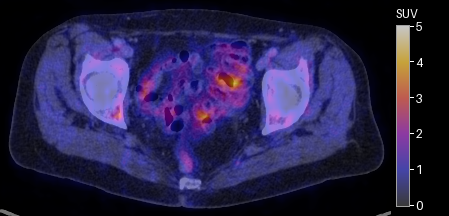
PET/CT with FDG, axial slice; PET fused with CT.
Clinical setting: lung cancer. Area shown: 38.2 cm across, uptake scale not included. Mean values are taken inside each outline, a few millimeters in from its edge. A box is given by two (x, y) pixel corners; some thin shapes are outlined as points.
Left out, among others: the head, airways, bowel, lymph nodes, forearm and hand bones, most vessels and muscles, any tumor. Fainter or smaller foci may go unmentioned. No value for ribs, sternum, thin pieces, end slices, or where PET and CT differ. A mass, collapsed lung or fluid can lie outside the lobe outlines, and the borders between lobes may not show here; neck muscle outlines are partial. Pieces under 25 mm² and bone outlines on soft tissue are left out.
The slice passes through the pelvis.
[{"structure": "left external iliac or femoral artery", "location": "(267, 47)-(277, 55)"}, {"structure": "right external iliac or femoral artery", "location": "(114, 38)-(122, 46)"}, {"structure": "left external iliac or femoral vein", "location": "(257, 55)-(270, 69)"}, {"structure": "right external iliac or femoral vein", "location": "(120, 44)-(133, 57)"}, {"structure": "left gluteus maximus", "location": "outline (343, 125) (347, 127) (345, 141) (342, 148) (331, 154) (274, 169) (233, 185) (220, 185) (217, 181) (223, 170) (275, 145) (331, 132)", "uptake": "mean SUV 0.6"}, {"structure": "right gluteus maximus", "location": "outline (43, 118) (116, 139) (156, 162) (163, 172) (162, 180) (147, 180) (106, 161) (57, 148) (44, 137) (41, 129)", "uptake": "mean SUV 0.7"}, {"structure": "left gluteus medius", "location": "(311, 65)-(351, 132)", "uptake": "mean SUV 0.9"}, {"structure": "right gluteus medius", "location": "(34, 56)-(66, 121)", "uptake": "mean SUV 0.8"}, {"structure": "left gluteus minimus", "location": "(303, 61)-(331, 121)", "uptake": "mean SUV 0.9"}, {"structure": "right gluteus minimus", "location": "(58, 58)-(85, 112)", "uptake": "mean SUV 0.8"}, {"structure": "left iliopsoas muscle", "location": "(274, 39)-(317, 68)", "uptake": "mean SUV 0.9"}, {"structure": "right iliopsoas muscle", "location": "(77, 32)-(116, 58)", "uptake": "mean SUV 0.9"}, {"structure": "left pelvic bone around the acetabulum", "location": "(263, 58)-(308, 134)", "uptake": "mean SUV 1.2"}, {"structure": "right acetabulum", "location": "(81, 53)-(128, 128)", "uptake": "mean SUV 1.1"}, {"structure": "coccyx or lowest sacrum", "location": "(180, 178)-(200, 188)"}, {"structure": "left femur", "location": "(275, 84)-(299, 108)"}, {"structure": "right femur", "location": "(85, 71)-(117, 103)"}]